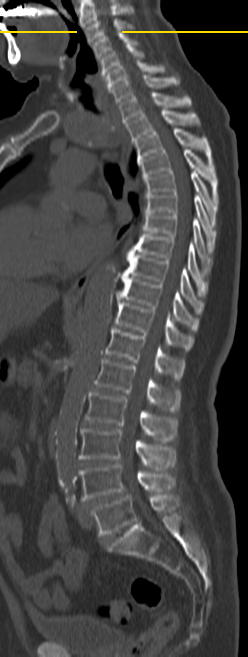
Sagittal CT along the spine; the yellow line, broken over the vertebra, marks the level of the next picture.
Level: C3.
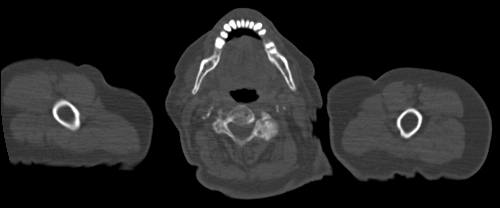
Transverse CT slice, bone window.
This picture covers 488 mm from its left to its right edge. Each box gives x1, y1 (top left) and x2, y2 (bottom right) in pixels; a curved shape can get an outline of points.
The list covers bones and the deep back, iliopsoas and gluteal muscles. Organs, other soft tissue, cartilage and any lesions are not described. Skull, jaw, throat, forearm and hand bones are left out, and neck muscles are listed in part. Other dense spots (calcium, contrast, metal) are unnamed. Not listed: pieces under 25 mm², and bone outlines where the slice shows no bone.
Structures:
C3: x1=212 y1=105 x2=254 y2=145 and x1=261 y1=111 x2=273 y2=120 and x1=246 y1=131 x2=256 y2=140
Part of C4: x1=254 y1=121 x2=277 y2=139
Left humerus: x1=396 y1=108 x2=421 y2=139
Right humerus: x1=53 y1=100 x2=80 y2=131